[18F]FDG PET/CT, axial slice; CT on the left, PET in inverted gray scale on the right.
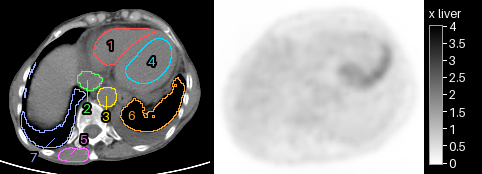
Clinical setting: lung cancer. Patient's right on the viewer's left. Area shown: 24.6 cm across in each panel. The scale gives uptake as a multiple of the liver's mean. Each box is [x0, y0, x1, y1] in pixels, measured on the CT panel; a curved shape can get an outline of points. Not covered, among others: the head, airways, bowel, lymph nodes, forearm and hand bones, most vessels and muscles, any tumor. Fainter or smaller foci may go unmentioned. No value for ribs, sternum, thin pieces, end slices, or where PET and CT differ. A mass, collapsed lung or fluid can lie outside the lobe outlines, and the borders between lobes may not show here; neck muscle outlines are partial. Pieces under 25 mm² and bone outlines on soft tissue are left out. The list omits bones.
Level of the lung bases and upper abdomen.
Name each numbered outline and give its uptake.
1: right ventricle, mean uptake 0.8 times the liver's
2: inferior vena cava, mean uptake 0.8 times the liver's
3: aorta, mean uptake 0.9 times the liver's
4: left ventricle, mean uptake 1.0 times the liver's
5: right deep back muscles, mean uptake 0.3 times the liver's
6: left lower lobe, mean uptake 0.5 times the liver's
7: right lower lobe
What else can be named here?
Liver: [29, 48, 76, 122]
Right middle lobe: outline 72,29 82,30 75,41 58,42 40,55 48,44
Myocardium: outline 155,32 163,33 173,41 176,62 165,82 150,91 139,92 123,85 116,78 115,65 134,44
Right atrium: [89, 54, 103, 69]
Left deep back muscles: [98, 144, 130, 157]; mean uptake 0.3 times the liver's